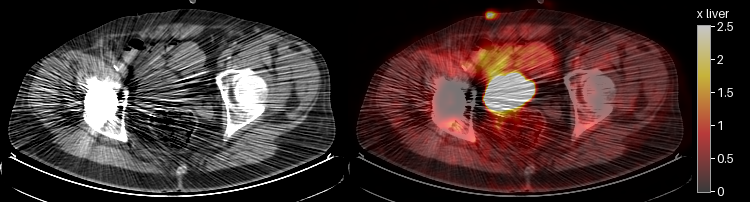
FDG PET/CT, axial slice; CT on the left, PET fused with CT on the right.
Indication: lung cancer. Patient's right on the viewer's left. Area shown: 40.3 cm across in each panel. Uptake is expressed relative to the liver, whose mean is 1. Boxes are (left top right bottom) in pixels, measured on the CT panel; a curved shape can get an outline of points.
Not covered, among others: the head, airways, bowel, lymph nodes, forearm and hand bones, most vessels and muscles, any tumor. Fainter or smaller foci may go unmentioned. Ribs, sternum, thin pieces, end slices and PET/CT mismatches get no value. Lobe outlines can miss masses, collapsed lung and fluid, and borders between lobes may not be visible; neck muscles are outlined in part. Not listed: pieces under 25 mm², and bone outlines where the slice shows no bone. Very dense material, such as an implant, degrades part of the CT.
The slice passes through the pelvis.
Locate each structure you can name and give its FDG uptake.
Anatomy and uptake:
Urinary bladder: (139 70 176 98); peak above 2.5 times the liver's mean, the top of the scale
Left external iliac or femoral artery: (222 49 231 58)
Right external iliac or femoral artery: (114 62 122 70)
Left external iliac or femoral vein: (217 55 225 66)
Right external iliac or femoral vein: (120 66 126 76)
Left gluteus maximus: (205 121 299 170); mean uptake 0.3 times the liver's
Right gluteus maximus: outline 53,123 99,146 120,150 151,162 159,170 156,173 146,173 77,155 57,140; mean uptake 0.5 times the liver's
Left gluteus medius: (288 64 314 117); mean uptake 0.3 times the liver's
Right gluteus medius: (33 71 58 118); mean uptake 0.4 times the liver's
Left gluteus minimus: (273 61 289 109); mean uptake 0.3 times the liver's
Right gluteus minimus: (63 76 69 95)
Left iliopsoas: (229 40 268 67); mean uptake 0.4 times the liver's
Right iliopsoas: (77 55 110 76); mean uptake 0.8 times the liver's
Left hip bone around the acetabulum: (216 70 264 137); mean uptake 0.5 times the liver's
Right hip bone: (84 76 127 141); mean uptake 0.3 times the liver's
Coccyx or lowest sacrum: (177 166 184 173)
Left femur: (235 74 266 108); mean uptake 0.2 times the liver's
Right femur: (84 88 115 116)
Increased uptake in or close to the urinary bladder lies at (135 72 186 111); peak above 2.5 times the liver's mean, the top of the scale.
There is also increased uptake at (139 13 144 17) (peak above 2.5 times the liver's mean, the top of the scale), outside the named organs.